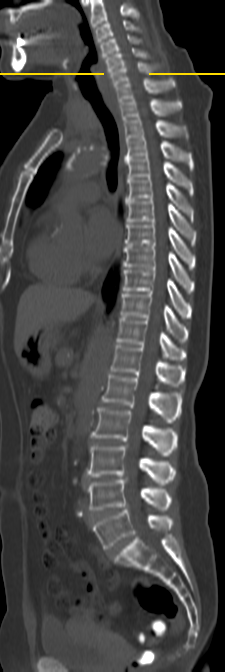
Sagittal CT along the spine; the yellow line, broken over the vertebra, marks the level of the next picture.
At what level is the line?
Level: C6.
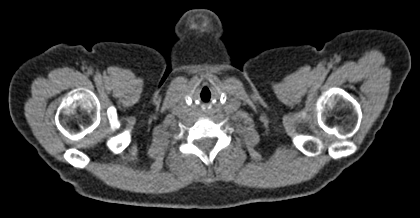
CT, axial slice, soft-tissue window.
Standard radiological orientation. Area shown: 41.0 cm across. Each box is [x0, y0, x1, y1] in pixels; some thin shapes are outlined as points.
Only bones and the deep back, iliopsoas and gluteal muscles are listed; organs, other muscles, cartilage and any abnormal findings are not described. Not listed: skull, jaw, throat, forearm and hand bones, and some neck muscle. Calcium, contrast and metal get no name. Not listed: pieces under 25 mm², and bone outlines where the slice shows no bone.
Anatomy:
- C6: [176, 120, 232, 164]
- Left clavicle: [294, 136, 322, 155]
- Right clavicle: [106, 132, 129, 153]
- Left humerus: [317, 87, 361, 139]
- Right humerus: [55, 88, 100, 140]
- Left scapula: [328, 139, 354, 157]
- Right scapula: [64, 148, 88, 166] and [107, 108, 118, 127]
- Left paraspinal muscles (part): [216, 148, 241, 176]
- Right paraspinal muscles (part): [168, 154, 201, 178]